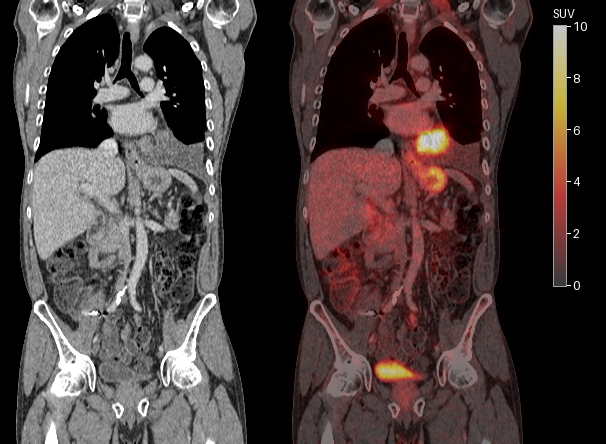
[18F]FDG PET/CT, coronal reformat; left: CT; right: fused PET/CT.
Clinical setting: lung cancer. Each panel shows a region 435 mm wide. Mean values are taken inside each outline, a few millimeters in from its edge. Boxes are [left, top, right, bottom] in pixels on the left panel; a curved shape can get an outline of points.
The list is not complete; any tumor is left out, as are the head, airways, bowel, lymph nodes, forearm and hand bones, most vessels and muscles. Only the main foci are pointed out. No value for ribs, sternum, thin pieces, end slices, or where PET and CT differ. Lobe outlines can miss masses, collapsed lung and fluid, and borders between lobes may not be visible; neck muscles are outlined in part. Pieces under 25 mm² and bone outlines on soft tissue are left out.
The plane lies in the middle of the trunk.
On this slice:
Left adrenal gland: [148, 206, 160, 218]
Urinary bladder: [99, 360, 150, 381]; peak SUV 9.2 in this picture
Liver: [32, 148, 124, 259]; SUVmean 1.9
Right lower lobe: [35, 111, 111, 160]; SUVmean 0.3
Right middle lobe: [42, 94, 99, 123]; SUVmean 0.3
Left upper lobe: [143, 28, 204, 143]; SUVmean 0.5
Right upper lobe: [45, 15, 118, 102]; SUVmean 0.3
Pancreas: [103, 217, 115, 244] and [164, 212, 179, 229]; SUVmean 1.8
Spleen: [169, 169, 196, 192]; SUVmean 1.4
Stomach: [136, 165, 170, 192]; SUVmean 4.7
Left atrium: [110, 105, 151, 132]; SUVmean 2.1
Aorta: [128, 215, 147, 286] and [134, 56, 152, 70]; SUVmean 1.6
Left common iliac artery: [130, 287, 141, 310]
Left external iliac artery: [158, 345, 163, 349]
Right iliac artery: outline 120,290 123,291 121,297 119,298 118,304 112,312 108,312 106,310 108,308 108,305 115,299 and [92, 335, 97, 342]; SUVmean 1.5
Left external iliac or femoral vein: [156, 350, 162, 357]
Left iliac vein: [122, 296, 126, 302]
Right external iliac vein: [92, 343, 98, 355]
Inferior vena cava: [115, 225, 130, 259] and [98, 139, 117, 160]; SUVmean 0.9
Portal and splenic vein: outline 82,180 94,185 101,195 107,197 114,208 113,211 109,211 96,194 83,192 79,188 and [167, 202, 170, 205]; SUVmean 1.5
Pulmonary artery: [95, 82, 126, 102] and [141, 79, 152, 93]; SUVmean 1.6
Left gluteus medius: [206, 311, 227, 362]; SUVmean 0.4
Right gluteus medius: [23, 322, 42, 381]; SUVmean 0.5
Left gluteus minimus: [197, 318, 215, 368]; SUVmean 0.4
Right gluteus minimus: [40, 320, 55, 372]; SUVmean 0.4
Left iliopsoas: [162, 302, 199, 349] and [191, 378, 209, 409]; SUVmean 0.6
Right iliopsoas: outline 96,292 102,294 99,306 86,311 89,317 96,318 96,323 89,339 88,351 80,353 61,331 52,313 74,330 83,314 84,303 89,296 and [56, 403, 68, 419]; SUVmean 0.6
Left ilium and acetabulum: outline 209,292 214,294 215,302 199,320 195,335 195,357 191,361 179,362 172,372 171,370 168,373 168,383 164,385 160,377 161,362 169,350 174,350 183,344 196,317 197,309 205,294; SUVmean 0.9
Left pubic bone: [138, 397, 148, 417]; SUVmean 0.7
Right ilium and acetabulum: outline 38,300 44,300 58,329 67,342 80,354 88,356 88,359 93,363 93,391 90,389 89,380 86,377 85,379 81,374 72,370 61,370 59,366 59,360 61,359 59,357 59,348 54,340 54,335 34,310 34,303; SUVmean 0.8
Right pubic bone: [112, 403, 122, 417]; SUVmean 0.9
Left clavicle: [182, 2, 191, 12]
Right clavicle: [73, 6, 81, 14]
Left femur: [172, 360, 200, 387] and [206, 438, 214, 443]; SUVmean 0.3
Right femur: [50, 367, 84, 398] and [45, 422, 57, 443]; SUVmean 0.4
Left humerus: [205, 0, 238, 25]; SUVmean 0.3
Right humerus: [29, 0, 58, 25]; SUVmean 0.3
Left scapula: [197, 0, 203, 6] and [213, 24, 220, 27]
Right scapula: [37, 24, 53, 38] and [62, 2, 67, 10] and [26, 86, 28, 100]; SUVmean 0.5
Vertebrae (parts of three levels): [124, 0, 144, 3] and [123, 4, 141, 18] and [128, 19, 137, 21]; SUVmean 0.9
Right ribs: [86, 9, 100, 20] and [64, 28, 72, 36] and [52, 47, 58, 55] and [45, 67, 50, 76] and [40, 86, 45, 93] and [38, 101, 44, 108] and [36, 114, 41, 126] and [34, 137, 39, 149] and [28, 170, 31, 183] and [26, 206, 29, 216]
Left ribs: [167, 21, 180, 33] and [190, 41, 198, 50] and [202, 62, 206, 70] and [204, 81, 209, 89] and [205, 99, 211, 108] and [207, 120, 213, 130] and [207, 139, 212, 149] and [206, 159, 212, 173] and [209, 184, 214, 194] and [209, 212, 212, 220]
On PET there is increased uptake at [99, 362, 137, 379], in or next to the urinary bladder (peak SUV 9.2 in this picture).
Focal uptake in the lower chest or upper abdomen, left of the midline, at [136, 142, 151, 154]: peak SUV 7.3 in this picture. Focal uptake in the lower neck, left of the midline, at [157, 0, 170, 5]: peak SUV 3.2 in this picture.